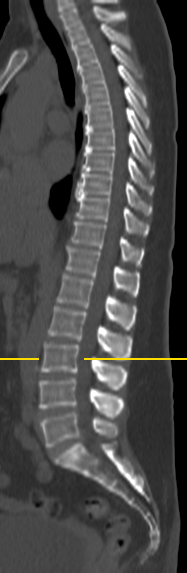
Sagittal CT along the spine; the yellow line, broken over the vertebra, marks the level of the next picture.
The line crosses the L3 vertebral body.
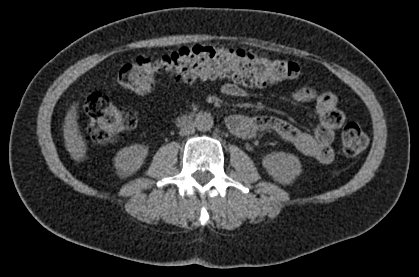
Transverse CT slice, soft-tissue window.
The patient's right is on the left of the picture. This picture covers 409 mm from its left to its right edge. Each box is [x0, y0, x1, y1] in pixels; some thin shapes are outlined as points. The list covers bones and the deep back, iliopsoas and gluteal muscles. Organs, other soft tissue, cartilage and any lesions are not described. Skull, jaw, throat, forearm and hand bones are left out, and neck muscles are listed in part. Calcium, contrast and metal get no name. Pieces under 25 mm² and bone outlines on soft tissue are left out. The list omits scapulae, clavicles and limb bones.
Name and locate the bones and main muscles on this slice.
Part of L2: [201, 209, 208, 222] and [210, 190, 215, 195]. L3 vertebra at outline 199,136 208,136 220,143 223,153 221,169 248,191 229,185 222,195 214,185 204,191 189,185 181,194 177,183 158,185 164,178 182,171 185,143. The left deep back muscles are at [210, 190, 274, 228]. The right deep back muscles are at [130, 187, 198, 225]. The left psoas is at [229, 146, 257, 182]. Right psoas at [149, 143, 178, 175].